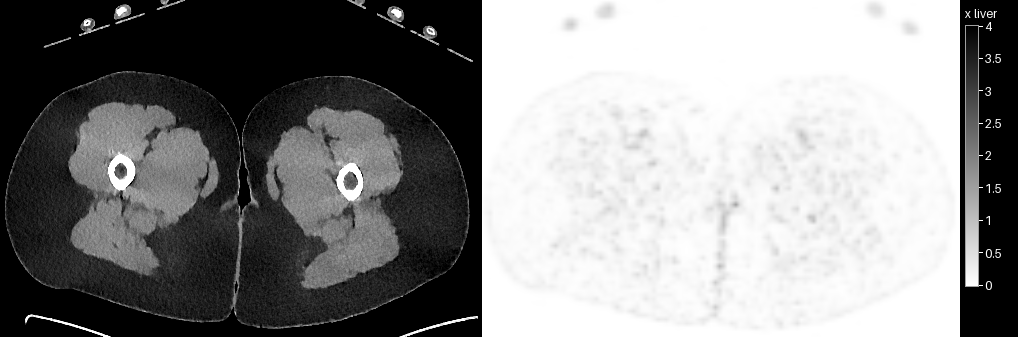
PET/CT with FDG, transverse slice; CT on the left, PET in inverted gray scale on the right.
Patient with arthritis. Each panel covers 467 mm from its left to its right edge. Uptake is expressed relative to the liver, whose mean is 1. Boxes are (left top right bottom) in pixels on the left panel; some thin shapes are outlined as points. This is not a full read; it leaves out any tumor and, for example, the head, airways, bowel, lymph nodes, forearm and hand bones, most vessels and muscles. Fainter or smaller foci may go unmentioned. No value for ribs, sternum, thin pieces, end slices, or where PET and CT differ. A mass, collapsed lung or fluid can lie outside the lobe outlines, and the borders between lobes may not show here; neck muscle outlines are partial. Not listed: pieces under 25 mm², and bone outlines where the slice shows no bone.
Upper thighs.
[{"structure": "left gluteus maximus", "location": "(311 209 393 285)", "uptake": "about 0.2 x liver"}, {"structure": "right gluteus maximus", "location": "(84 202 151 266)", "uptake": "about 0.2 x liver"}, {"structure": "left femur", "location": "(338 161 363 199)", "uptake": "about 0.2 x liver"}, {"structure": "right femur", "location": "(107 152 135 190)", "uptake": "about 0.2 x liver"}]